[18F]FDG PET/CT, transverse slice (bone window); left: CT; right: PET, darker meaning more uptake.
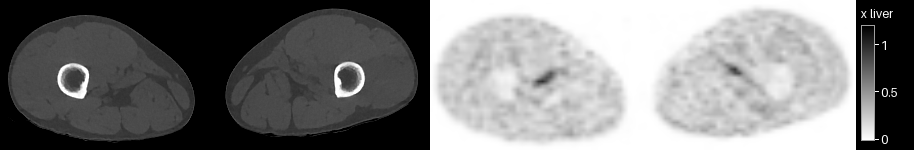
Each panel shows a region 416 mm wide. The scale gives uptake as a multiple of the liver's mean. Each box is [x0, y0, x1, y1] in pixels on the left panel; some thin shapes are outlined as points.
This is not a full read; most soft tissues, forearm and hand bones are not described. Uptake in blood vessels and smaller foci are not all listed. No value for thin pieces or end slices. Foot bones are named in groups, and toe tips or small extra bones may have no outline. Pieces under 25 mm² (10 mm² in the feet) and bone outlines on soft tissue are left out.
The slice passes through the thighs.
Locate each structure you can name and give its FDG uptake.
Left femur [333, 60, 366, 98]: mean uptake 0.1 times the liver's. Right femur, [57, 60, 89, 98], mean uptake 0.1 times the liver's.